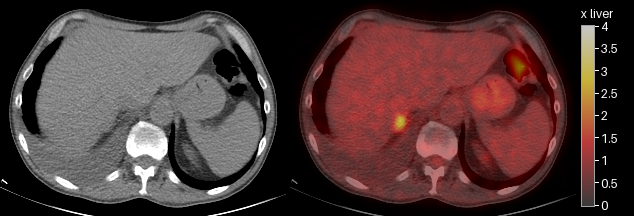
FDG PET/CT, transverse slice; left: CT; right: fused PET/CT.
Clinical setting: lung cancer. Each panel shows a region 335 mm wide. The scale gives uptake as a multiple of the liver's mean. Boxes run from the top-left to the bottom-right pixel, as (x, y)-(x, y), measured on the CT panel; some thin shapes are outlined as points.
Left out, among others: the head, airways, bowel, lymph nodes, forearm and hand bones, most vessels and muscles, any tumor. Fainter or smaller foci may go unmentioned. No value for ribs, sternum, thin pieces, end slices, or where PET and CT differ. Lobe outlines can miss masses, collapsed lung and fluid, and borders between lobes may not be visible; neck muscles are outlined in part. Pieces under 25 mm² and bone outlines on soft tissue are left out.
Level of the lung bases and upper abdomen.
The left kidney is at (184, 145)-(195, 163). Liver (37, 25)-(218, 144): mean uptake on this slice 1.0 times the whole liver's mean outside the focus. The left lower lobe is at outline (171, 134) (175, 165) (193, 180) (218, 182) (236, 175) (251, 162) (250, 166) (231, 183) (211, 188) (189, 185) (180, 179) (171, 163) and outline (238, 48) (245, 54) (254, 68) (257, 83) (263, 93) (263, 107) (261, 95) (243, 69) (243, 61). The right lower lobe is at outline (56, 40) (58, 44) (54, 51) (42, 64) (33, 94) (32, 112) (36, 130) (32, 131) (23, 119) (25, 82) (32, 74) (39, 55). The spleen is at (188, 102)-(259, 174), mean uptake 0.9 times the liver's. The stomach is at (173, 73)-(225, 120), mean uptake 1.4 times the liver's. Aorta, (150, 102)-(173, 124), mean uptake 0.8 times the liver's. The inferior vena cava is at (119, 95)-(135, 108). The left deep back muscles are at (148, 178)-(196, 200), mean uptake 0.5 times the liver's. Right deep back muscles, (97, 177)-(139, 194), mean uptake 0.5 times the liver's. The vertebra is at (127, 136)-(166, 159) and (135, 167)-(153, 193). Right ribs at (23, 65)-(32, 79) and (15, 94)-(21, 107) and (19, 134)-(27, 152) and (107, 171)-(119, 180) and (56, 177)-(76, 188). The left ribs are at (258, 75)-(266, 88) and (264, 102)-(269, 113) and (258, 138)-(265, 154) and (167, 171)-(178, 182) and (207, 186)-(227, 194).
Focal uptake at the edge of the liver, at (105, 115)-(115, 128): peak uptake 2.9 times the liver's mean. A focus of increased uptake lies in the lower chest or upper abdomen, left of the midline, at (224, 59)-(234, 74); peak uptake 2.7 times the liver's mean. There is a focus of increased uptake in the chest, left of the midline, next to the left lower lobe (peak uptake 1.6 times the liver's mean), at (236, 62)-(238, 71).